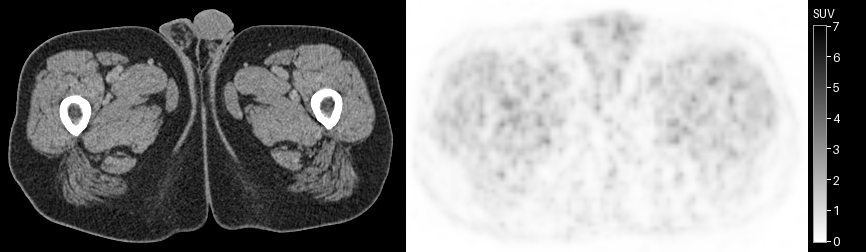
FDG PET/CT, axial view; CT on the left, PET in inverted gray scale on the right.
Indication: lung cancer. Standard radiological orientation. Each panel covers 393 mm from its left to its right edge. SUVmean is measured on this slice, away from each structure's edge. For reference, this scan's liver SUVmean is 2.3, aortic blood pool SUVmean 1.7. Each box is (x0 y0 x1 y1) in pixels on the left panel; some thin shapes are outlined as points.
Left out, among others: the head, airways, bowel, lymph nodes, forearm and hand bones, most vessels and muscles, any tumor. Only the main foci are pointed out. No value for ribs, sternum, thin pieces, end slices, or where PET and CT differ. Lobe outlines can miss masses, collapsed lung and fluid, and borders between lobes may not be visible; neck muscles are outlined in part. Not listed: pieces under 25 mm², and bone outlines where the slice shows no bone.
Level of the upper thighs, below the pelvic bones.
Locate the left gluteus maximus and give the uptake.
At (304 150 350 194); SUVmean about 0.6.
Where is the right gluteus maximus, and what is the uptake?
At (67 163 119 196); SUVmean about 0.7.
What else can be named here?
Left femur: (311 88 342 128); SUVmean about 1.1
Right femur: (59 95 90 135); SUVmean about 1.1